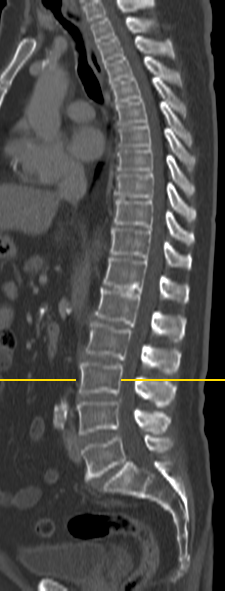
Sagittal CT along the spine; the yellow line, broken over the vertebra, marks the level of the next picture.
Level: L3.
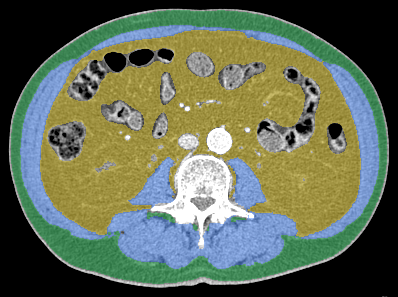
CT, axial slice, soft-tissue window, with three tissues tinted.
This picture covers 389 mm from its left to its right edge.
Body composition at L3:
Green: subcutaneous fat, 148 cm²
Blue: skeletal muscle, 176 cm²
Yellow: visceral fat, 340 cm²